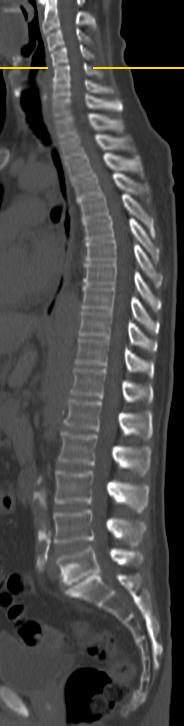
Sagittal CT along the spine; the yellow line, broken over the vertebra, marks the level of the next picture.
Level: C5.
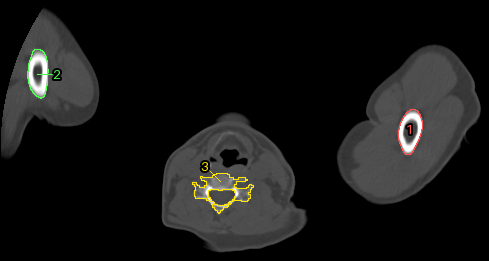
Axial CT, bone window.
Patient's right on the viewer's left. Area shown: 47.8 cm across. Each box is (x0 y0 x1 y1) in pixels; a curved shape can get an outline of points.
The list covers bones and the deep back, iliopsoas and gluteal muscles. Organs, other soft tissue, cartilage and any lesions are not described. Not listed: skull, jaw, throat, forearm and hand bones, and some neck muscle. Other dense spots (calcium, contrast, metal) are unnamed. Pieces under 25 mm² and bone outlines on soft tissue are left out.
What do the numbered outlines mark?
1: left humerus
2: right humerus
3: C5